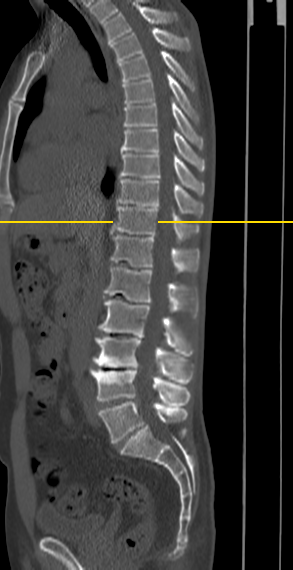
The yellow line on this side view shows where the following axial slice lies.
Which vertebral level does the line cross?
The line crosses the T11 vertebral body.
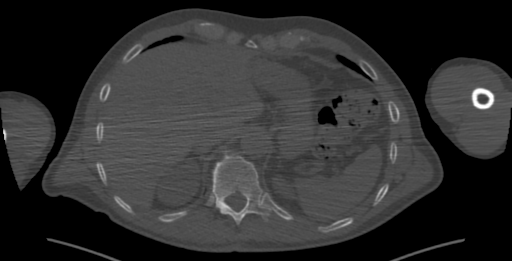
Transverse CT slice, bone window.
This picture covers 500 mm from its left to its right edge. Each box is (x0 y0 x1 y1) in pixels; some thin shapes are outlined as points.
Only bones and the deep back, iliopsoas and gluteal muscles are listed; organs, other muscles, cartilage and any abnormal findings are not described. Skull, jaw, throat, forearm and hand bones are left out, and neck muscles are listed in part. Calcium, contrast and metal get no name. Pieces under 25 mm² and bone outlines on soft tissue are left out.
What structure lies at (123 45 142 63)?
Right 6th rib.
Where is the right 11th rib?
At (160 211 187 221) and (208 196 212 204).
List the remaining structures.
Left 7th rib: (389 102 399 123)
Right 7th rib: (100 84 110 101)
Left 6th rib: (360 60 377 79)
Sternum: (247 41 256 47)
Left 8th rib: (389 144 396 163)
Left 9th rib: (372 185 387 206)
Left 11th rib: (262 194 291 218)
Left humerus: (471 87 494 109)
T11 vertebra: (212 156 270 223)
Left 10th rib: (318 219 351 232)
Right 10th rib: (115 196 134 213)
Right 8th rib: (97 124 102 143)
Right deep back muscles: (174 214 233 241)
Right 9th rib: (97 164 106 184)
Left deep back muscles: (243 217 305 240)